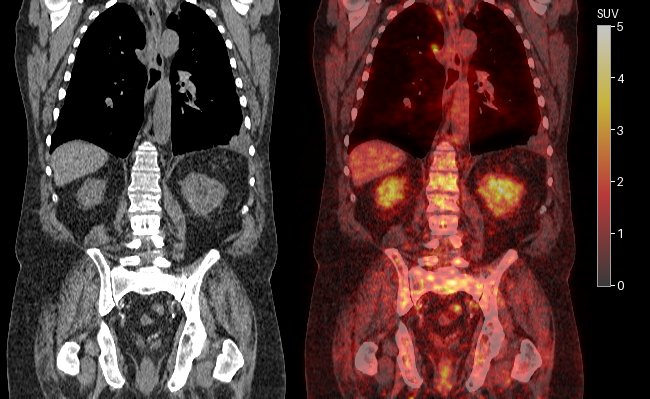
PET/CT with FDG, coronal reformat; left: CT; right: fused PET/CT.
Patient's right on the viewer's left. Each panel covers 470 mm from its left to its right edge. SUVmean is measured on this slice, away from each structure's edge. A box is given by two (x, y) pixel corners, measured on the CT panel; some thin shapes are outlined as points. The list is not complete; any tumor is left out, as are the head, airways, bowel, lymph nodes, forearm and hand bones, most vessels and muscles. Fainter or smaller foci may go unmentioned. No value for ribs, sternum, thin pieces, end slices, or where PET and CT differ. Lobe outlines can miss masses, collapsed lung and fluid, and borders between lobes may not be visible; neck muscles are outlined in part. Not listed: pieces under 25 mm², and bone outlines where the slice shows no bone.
The plane lies in the back part of the trunk.
Anatomy and uptake:
Left kidney: (180, 172)-(225, 213); SUVmean about 2.9
Right kidney: (77, 178)-(104, 205); SUVmean about 3.2
Liver: (51, 142)-(107, 184); SUVmean about 1.9
Left lower lobe: (170, 64)-(240, 154); SUVmean about 0.6
Right lower lobe: (50, 66)-(146, 156); SUVmean about 0.5
Left upper lobe: (166, 2)-(234, 89); SUVmean about 0.4
Right upper lobe: (72, 4)-(144, 76); SUVmean about 0.5
Aorta: (153, 77)-(171, 143) and (161, 30)-(179, 57); SUVmean about 1.6
Pulmonary artery: (180, 71)-(188, 80) and (188, 82)-(193, 89)
Right gluteus maximus: (39, 309)-(53, 346)
Left gluteus medius: (204, 260)-(248, 340); SUVmean about 1.1
Right gluteus medius: (54, 255)-(97, 344); SUVmean about 1.1
Left gluteus minimus: (205, 309)-(217, 336)
Left psoas: (163, 189)-(183, 246); SUVmean about 1.2
Left iliacus: (187, 262)-(193, 269)
Right psoas: (116, 193)-(126, 226); SUVmean about 1.1
Left ilium, acetabulum and ischium: outline (210, 249) (215, 249) (218, 256) (214, 265) (203, 273) (198, 287) (198, 319) (205, 336) (198, 355) (191, 362) (183, 385) (176, 391) (170, 391) (167, 382) (174, 372) (178, 341) (187, 317) (180, 304) (185, 291) (185, 281) (189, 273) (196, 269); SUVmean about 1.5
Right hip bone: (98, 324)-(123, 387); SUVmean about 1.7
Right ilium: (87, 247)-(114, 314); SUVmean about 2.1
Sacrum: (111, 266)-(185, 302); SUVmean about 2.3
Left femur: (213, 339)-(242, 381) and (199, 341)-(204, 349); SUVmean about 1.1
Right femur: (57, 341)-(78, 374); SUVmean about 0.9
Left humerus: (237, 0)-(252, 5)
Right humerus: (44, 0)-(67, 10); SUVmean about 0.7
Left scapula: (231, 0)-(248, 14); SUVmean about 0.8
Right scapula: (50, 0)-(69, 29) and (78, 0)-(82, 3); SUVmean about 1.0
Vertebrae (parts of 7 levels): (138, 142)-(155, 149) and (131, 152)-(159, 169) and (128, 172)-(160, 190) and (129, 195)-(160, 211) and (131, 215)-(159, 233) and (152, 236)-(163, 246) and (124, 240)-(139, 246) and (119, 255)-(138, 265) and (155, 257)-(169, 267) and (142, 266)-(158, 271); SUVmean about 2.6
Right ribs: (105, 0)-(116, 6) and (89, 11)-(97, 18) and (81, 26)-(85, 33) and (73, 37)-(78, 46) and (68, 54)-(73, 63) and (65, 71)-(69, 80) and (59, 88)-(64, 100) and (54, 109)-(57, 119) and (46, 135)-(50, 145) and (46, 167)-(50, 173) and (53, 193)-(56, 199)
Left ribs: (186, 0)-(195, 3) and (206, 9)-(214, 16) and (218, 26)-(223, 31) and (226, 39)-(230, 48) and (229, 58)-(235, 68) and (235, 79)-(240, 87) and (240, 96)-(245, 106) and (244, 116)-(249, 128) and (249, 146)-(253, 154) and (250, 176)-(253, 184) and (241, 204)-(247, 213)
On PET there is increased uptake at (192, 182)-(206, 194) and (208, 195)-(211, 198), in or next to the left kidney (brightest of these: peak SUV 4.9 in this picture).
A focus of increased uptake lies in the right lung field, in or next to the right upper lobe, at (133, 45)-(138, 51); peak SUV 4.2 in this picture.